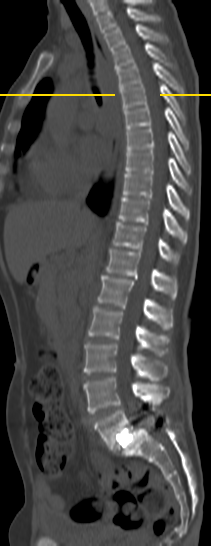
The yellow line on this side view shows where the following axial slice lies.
The slice is at T5.
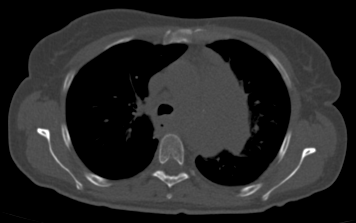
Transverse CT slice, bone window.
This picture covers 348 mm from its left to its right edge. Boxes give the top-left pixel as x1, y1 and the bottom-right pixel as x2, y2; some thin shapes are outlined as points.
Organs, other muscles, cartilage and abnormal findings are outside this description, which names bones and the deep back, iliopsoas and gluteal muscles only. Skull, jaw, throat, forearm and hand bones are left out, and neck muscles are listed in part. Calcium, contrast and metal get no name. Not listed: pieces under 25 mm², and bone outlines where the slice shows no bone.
Labeled structures:
- T5 vertebra: x1=158 y1=134 x2=183 y2=164 and x1=153 y1=171 x2=188 y2=187
- Left 3rd rib: x1=267 y1=51 x2=289 y2=84
- Left 4th rib: x1=278 y1=131 x2=291 y2=161
- Left 5th rib: x1=239 y1=184 x2=262 y2=195
- Right 2nd rib: x1=106 y1=36 x2=132 y2=47
- Right 3rd rib: x1=64 y1=70 x2=74 y2=89
- Right 4th rib: x1=61 y1=124 x2=69 y2=147
- Right 5th rib: x1=84 y1=173 x2=109 y2=186
- Sternum: x1=167 y1=29 x2=197 y2=42
- Left scapula: outline 306,147 313,147 315,151 307,155 298,169 264,199 263,195 283,180 297,166 302,151
- Right scapula: outline 38,128 45,128 49,131 51,148 54,154 79,181 82,186 80,188 77,187 72,176 54,159 49,150 47,140 37,132
- Left deep back muscles: x1=175 y1=182 x2=205 y2=200
- Right deep back muscles: x1=135 y1=179 x2=166 y2=198